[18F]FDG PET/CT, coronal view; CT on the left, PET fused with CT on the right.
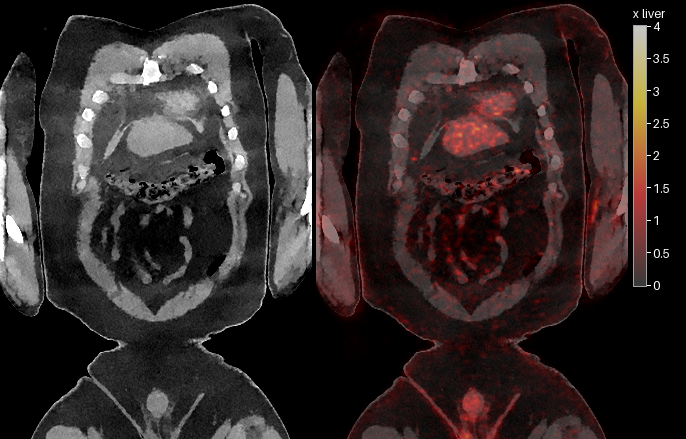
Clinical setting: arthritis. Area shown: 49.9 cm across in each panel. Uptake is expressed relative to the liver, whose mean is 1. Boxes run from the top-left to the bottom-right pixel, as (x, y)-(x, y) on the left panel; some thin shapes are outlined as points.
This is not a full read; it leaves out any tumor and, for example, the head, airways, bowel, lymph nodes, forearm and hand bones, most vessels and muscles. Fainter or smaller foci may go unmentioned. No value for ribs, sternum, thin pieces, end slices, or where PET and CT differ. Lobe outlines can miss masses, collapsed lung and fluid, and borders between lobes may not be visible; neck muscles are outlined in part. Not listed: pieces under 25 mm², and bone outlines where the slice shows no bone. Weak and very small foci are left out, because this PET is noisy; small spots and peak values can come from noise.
The plane lies in the front part of the trunk.
Liver (126, 116)-(193, 155) and (113, 135)-(118, 144): here 1.0 times the whole liver's mean. Right ventricle (162, 89)-(194, 112): about 0.8 x liver. The left humerus is at (309, 175)-(311, 187). Sternum: (141, 58)-(160, 85). Right ribs: (93, 91)-(101, 103) and (82, 109)-(92, 120) and (77, 134)-(84, 145). Left ribs: (191, 64)-(201, 72) and (208, 81)-(216, 92) and (221, 106)-(228, 115) and (228, 128)-(235, 139) and (237, 156)-(242, 159).